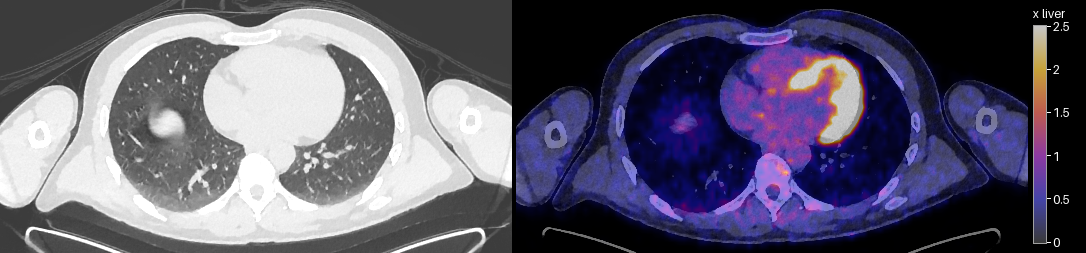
[18F]FDG PET/CT, transverse slice (lung window); CT on the left, PET fused with CT on the right.
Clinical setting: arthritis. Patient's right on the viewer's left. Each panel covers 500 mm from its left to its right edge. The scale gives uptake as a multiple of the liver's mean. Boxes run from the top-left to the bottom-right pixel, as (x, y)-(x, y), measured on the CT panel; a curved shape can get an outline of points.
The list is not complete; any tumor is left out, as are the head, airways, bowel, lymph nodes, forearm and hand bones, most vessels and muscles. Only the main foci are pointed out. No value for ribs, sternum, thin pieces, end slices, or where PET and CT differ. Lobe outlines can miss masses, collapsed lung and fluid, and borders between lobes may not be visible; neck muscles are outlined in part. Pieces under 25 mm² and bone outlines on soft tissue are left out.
Thoracic level.
The liver is at (163, 118)-(174, 125). Left lower lobe, (279, 129)-(393, 205), mean uptake 0.3 times the liver's. The right lower lobe is at (109, 103)-(244, 211), mean uptake 0.3 times the liver's. The right middle lobe is at (110, 37)-(237, 117), mean uptake 0.2 times the liver's. The left upper lobe is at (325, 43)-(395, 134), mean uptake 0.2 times the liver's. The myocardium is at outline (309, 55) (330, 58) (344, 79) (344, 104) (339, 117) (325, 134) (317, 137) (308, 137) (303, 130) (317, 127) (331, 114) (335, 98) (331, 72) (323, 64) (311, 63) (287, 86) (271, 86) (284, 70), above 2.5 times the liver's mean, the top of the scale. Left atrium (240, 107)-(302, 143): mean uptake 0.9 times the liver's. Right atrium (203, 76)-(248, 131): mean uptake 0.7 times the liver's. The left ventricle is at (266, 64)-(334, 129), mean uptake 1.5 times the liver's. Right ventricle (231, 45)-(308, 88): mean uptake 0.9 times the liver's. Aorta, (269, 143)-(295, 168), mean uptake 0.8 times the liver's. Left deep back muscles (263, 204)-(308, 228): mean uptake 0.6 times the liver's. Right deep back muscles, (211, 204)-(253, 229), mean uptake 0.6 times the liver's. Left humerus, (461, 108)-(481, 134), mean uptake 0.3 times the liver's. The right humerus is at (27, 121)-(51, 148), mean uptake 0.2 times the liver's. Left scapula at (370, 198)-(387, 208). Sternum at (227, 31)-(273, 44). Vertebrae (parts of two levels), (239, 155)-(277, 199) and (247, 203)-(266, 214), mean uptake 0.8 times the liver's. Right ribs: (124, 44)-(156, 69) and (100, 105)-(108, 135) and (106, 156)-(119, 183) and outline (236, 180) (238, 189) (222, 207) (202, 214) (195, 213) (219, 199) and (134, 195)-(165, 220). Left ribs: (360, 56)-(387, 89) and (395, 112)-(404, 131) and (389, 144)-(400, 164) and (358, 176)-(382, 203) and outline (275, 180) (294, 197) (313, 204) (319, 209) (292, 207) (284, 196) (275, 190).